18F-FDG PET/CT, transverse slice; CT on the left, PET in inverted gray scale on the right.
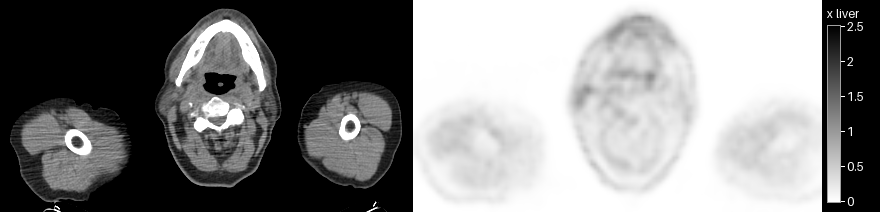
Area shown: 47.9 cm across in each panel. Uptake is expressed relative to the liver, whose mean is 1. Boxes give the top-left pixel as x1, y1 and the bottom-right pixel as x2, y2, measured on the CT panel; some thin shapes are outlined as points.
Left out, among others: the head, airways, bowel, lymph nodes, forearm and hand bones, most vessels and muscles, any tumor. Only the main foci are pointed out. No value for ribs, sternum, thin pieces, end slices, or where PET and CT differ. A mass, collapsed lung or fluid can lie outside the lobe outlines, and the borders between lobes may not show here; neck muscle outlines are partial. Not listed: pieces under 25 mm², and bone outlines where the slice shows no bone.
Level of the upper cervical spine.
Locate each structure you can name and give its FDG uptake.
| Structure | Location | Uptake |
|---|---|---|
| left humerus | x1=340 y1=113 x2=359 y2=139 | mean uptake 0.4 times the liver's |
| right humerus | x1=65 y1=129 x2=90 y2=154 | mean uptake 0.2 times the liver's |
| cervical vertebrae (parts of two levels) | x1=203 y1=97 x2=228 y2=114 and x1=227 y1=109 x2=243 y2=123 and x1=194 y1=118 x2=225 y2=131 and x1=225 y1=120 x2=230 y2=126 | - |